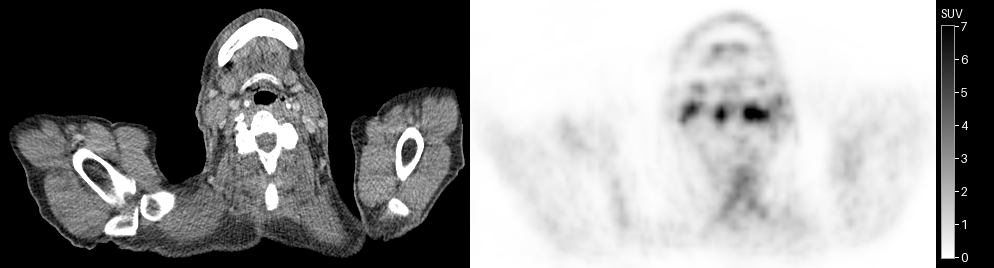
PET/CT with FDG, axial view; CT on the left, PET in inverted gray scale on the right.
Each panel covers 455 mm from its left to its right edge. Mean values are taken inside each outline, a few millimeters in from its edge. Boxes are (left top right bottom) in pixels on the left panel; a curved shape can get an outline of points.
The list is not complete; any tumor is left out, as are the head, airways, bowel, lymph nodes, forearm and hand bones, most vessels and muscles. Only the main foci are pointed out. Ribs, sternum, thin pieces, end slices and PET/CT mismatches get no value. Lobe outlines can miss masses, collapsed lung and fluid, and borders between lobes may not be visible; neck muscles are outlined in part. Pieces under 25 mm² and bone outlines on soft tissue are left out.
Level of the middle cervical spine.
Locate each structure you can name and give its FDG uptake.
Anatomy and uptake:
- Right clavicle: (140 193 173 219); SUVmean 1.1
- Left humerus: (396 126 423 179); SUVmean 0.6
- Right humerus: (72 148 134 207); SUVmean 0.4
- Left scapula: (390 199 407 214)
- Right scapula: (106 203 139 234); SUVmean 0.4
- Cervical vertebrae (parts of four levels): (254 111 271 124) and (237 115 242 120) and (235 119 296 150) and (257 150 279 172) and (266 185 277 209); SUVmean 1.3
There is a focus of increased uptake at the level of the middle of the neck, left of the midline, next to the spine (peak above SUV 7, the top of the scale), at (272 104 299 122). A focus of increased uptake lies at the level of the middle of the neck, right of the midline, next to the spine, at (244 105 257 122); peak above SUV 7, the top of the scale. A focus of increased uptake lies at the level of the middle of the neck, far right of the midline, at (212 102 228 121); peak SUV 6.3 in this picture. At the edge of a vertebra, degenerative change or muscle can take up FDG; infection, inflammation or a tumor can look the same.